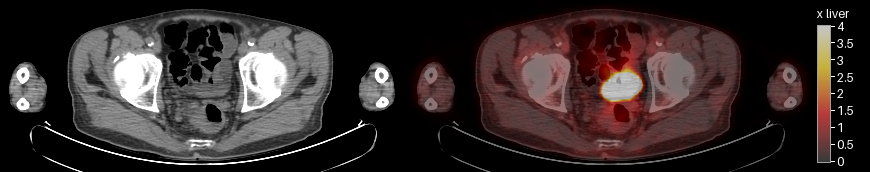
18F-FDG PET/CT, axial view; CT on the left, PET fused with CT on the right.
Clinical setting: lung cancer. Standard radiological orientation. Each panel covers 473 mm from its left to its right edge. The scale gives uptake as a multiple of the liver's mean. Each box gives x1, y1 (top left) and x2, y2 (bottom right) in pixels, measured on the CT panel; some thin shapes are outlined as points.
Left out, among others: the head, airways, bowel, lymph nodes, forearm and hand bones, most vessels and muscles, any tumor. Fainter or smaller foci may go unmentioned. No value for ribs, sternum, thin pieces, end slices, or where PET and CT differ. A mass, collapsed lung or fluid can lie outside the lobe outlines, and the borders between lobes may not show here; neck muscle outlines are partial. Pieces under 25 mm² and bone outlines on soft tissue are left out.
The slice passes through the pelvis.
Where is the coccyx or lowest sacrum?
At x1=189 y1=140 x2=211 y2=146.
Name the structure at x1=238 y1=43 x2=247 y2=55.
Left external iliac or femoral vein.
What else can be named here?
Left iliopsoas: x1=255 y1=30 x2=284 y2=52; mean uptake 0.4 times the liver's
Left gluteus medius: x1=301 y1=49 x2=324 y2=95; mean uptake 0.4 times the liver's
Right external iliac or femoral vein: x1=153 y1=42 x2=160 y2=53
Right gluteus maximus: outline 86,93 111,101 151,122 177,141 180,147 176,150 165,148 96,124 90,118 83,100; mean uptake 0.3 times the liver's
Left femur: x1=256 y1=59 x2=288 y2=90; mean uptake 0.1 times the liver's
Left gluteus minimus: x1=288 y1=44 x2=307 y2=92; mean uptake 0.3 times the liver's
Left ilium and acetabulum: x1=240 y1=52 x2=279 y2=111; mean uptake 0.3 times the liver's
Right ilium and acetabulum: x1=117 y1=53 x2=161 y2=111; mean uptake 0.5 times the liver's
Left gluteus maximus: outline 314,94 317,95 316,103 300,126 239,146 222,147 227,139 249,123 288,103; mean uptake 0.3 times the liver's
Right iliopsoas: x1=118 y1=30 x2=146 y2=52; mean uptake 0.4 times the liver's
Right femur: x1=113 y1=61 x2=142 y2=89
Left external iliac or femoral artery: x1=247 y1=38 x2=255 y2=45
Right external iliac or femoral artery: x1=146 y1=38 x2=152 y2=45
Right gluteus medius: x1=72 y1=40 x2=95 y2=91; mean uptake 0.4 times the liver's
Right gluteus minimus: outline 100,53 105,72 116,93 108,89 95,73 93,61
There is also increased uptake at x1=192 y1=68 x2=234 y2=101 (peak over 4 x liver, where the scale ends).